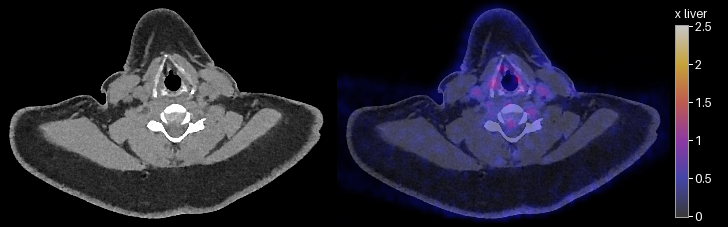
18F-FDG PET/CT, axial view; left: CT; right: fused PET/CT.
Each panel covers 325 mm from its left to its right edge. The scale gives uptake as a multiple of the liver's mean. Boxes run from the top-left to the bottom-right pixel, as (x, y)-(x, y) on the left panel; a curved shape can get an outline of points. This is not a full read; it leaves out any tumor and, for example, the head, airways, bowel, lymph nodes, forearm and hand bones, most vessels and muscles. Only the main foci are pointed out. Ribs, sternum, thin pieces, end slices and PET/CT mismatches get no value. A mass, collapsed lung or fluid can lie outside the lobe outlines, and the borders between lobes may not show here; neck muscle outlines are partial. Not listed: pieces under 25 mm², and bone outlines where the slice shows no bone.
Middle of the neck.
[{"structure": "left paraspinal muscles (part)", "location": "(183, 137)-(208, 159)", "uptake": "about 0.2 x liver"}, {"structure": "right paraspinal muscles (part)", "location": "(146, 146)-(162, 158)"}, {"structure": "cervical vertebrae (parts of two levels)", "location": "(167, 104)-(183, 109) and outline (161, 113) (171, 122) (164, 123) (163, 127) (173, 139) (183, 136) (188, 129) (186, 123) (179, 123) (184, 120) (185, 114) (190, 113) (193, 124) (204, 118) (207, 120) (203, 122) (200, 132) (188, 133) (180, 143) (173, 144) (163, 133) (148, 129) (148, 122) (161, 121)"}]